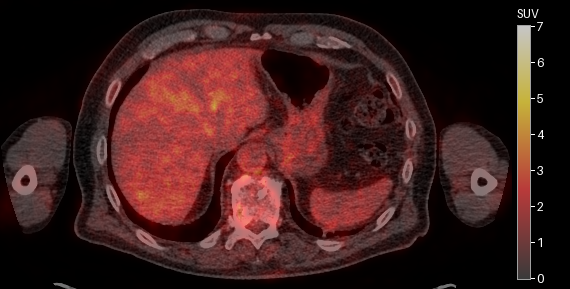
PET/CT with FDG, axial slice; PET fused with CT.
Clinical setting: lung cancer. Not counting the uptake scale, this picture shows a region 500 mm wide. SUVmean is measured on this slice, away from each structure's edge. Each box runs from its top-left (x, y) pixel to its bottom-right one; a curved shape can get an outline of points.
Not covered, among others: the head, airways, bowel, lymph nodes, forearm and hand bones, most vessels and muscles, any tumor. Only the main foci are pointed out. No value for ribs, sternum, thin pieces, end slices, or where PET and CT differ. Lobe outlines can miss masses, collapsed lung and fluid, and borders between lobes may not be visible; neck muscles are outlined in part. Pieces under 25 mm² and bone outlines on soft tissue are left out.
Lower chest and upper abdomen.
[{"structure": "liver", "location": "(111, 47) to (267, 225)", "uptake": "SUVmean 2.2"}, {"structure": "left lower lobe", "location": "(291, 200) to (320, 236) and (335, 232) to (347, 234)"}, {"structure": "right lower lobe", "location": "outline (229, 153) (231, 153) (230, 159) (223, 166) (222, 174) (220, 175) (219, 186) (217, 187) (217, 192) (219, 193) (219, 202) (217, 203) (219, 204) (219, 216) (217, 217) (217, 220) (214, 223) (214, 225) (211, 227) (210, 231) (208, 231) (207, 234) (202, 239) (198, 239) (197, 240) (164, 239) (163, 237) (157, 236) (153, 232) (151, 232) (148, 229) (144, 228) (139, 223) (134, 222) (130, 217) (127, 216) (126, 210) (124, 209) (123, 203) (121, 202) (120, 199) (120, 193) (120, 195) (122, 196) (126, 205) (130, 207) (143, 220) (148, 221) (149, 223) (159, 224) (160, 226) (166, 226) (167, 227) (190, 226) (191, 224) (196, 223) (211, 208) (212, 201) (214, 200) (215, 190) (217, 189) (218, 163) (220, 162) (221, 158) (223, 156) (228, 155) and (111, 69) to (143, 128) and (109, 170) to (113, 180)", "uptake": "SUVmean 0.5, well below the liver"}, {"structure": "spleen", "location": "(309, 180) to (393, 226)", "uptake": "SUVmean 1.8, below the liver"}, {"structure": "stomach", "location": "(246, 47) to (333, 175)", "uptake": "SUVmean 1.1, below the liver"}, {"structure": "aorta", "location": "(237, 143) to (267, 171)", "uptake": "SUVmean 1.9, similar to the liver"}, {"structure": "inferior vena cava", "location": "(214, 138) to (223, 146)"}, {"structure": "left deep back muscles", "location": "(263, 238) to (314, 263)", "uptake": "SUVmean 0.7"}, {"structure": "right deep back muscles", "location": "(195, 243) to (253, 263)", "uptake": "SUVmean 0.9"}, {"structure": "left humerus", "location": "(471, 168) to (496, 195)", "uptake": "SUVmean 0.5"}, {"structure": "right humerus", "location": "(12, 165) to (36, 195)", "uptake": "SUVmean 0.8"}, {"structure": "vertebra", "location": "(226, 175) to (282, 248)", "uptake": "SUVmean 1.9"}, {"structure": "right ribs", "location": "(106, 80) to (120, 105) and (97, 135) to (106, 162) and (106, 184) to (119, 211) and (228, 217) to (233, 226) and (135, 229) to (162, 248) and (198, 232) to (219, 247)"}, {"structure": "left ribs", "location": "(386, 73) to (400, 97) and (406, 120) to (414, 137) and (403, 160) to (411, 182) and (375, 207) to (394, 229) and (317, 241) to (342, 249)"}]